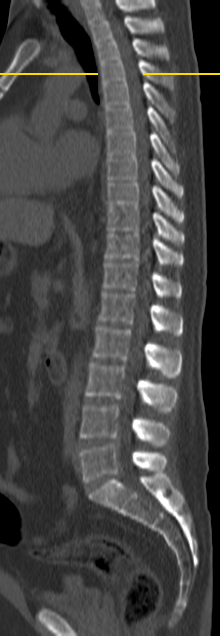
The yellow line on this side view shows where the following axial slice lies.
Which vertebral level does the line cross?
The slice is at T4.
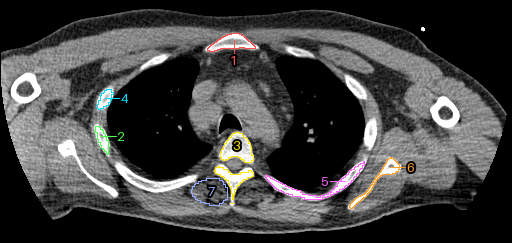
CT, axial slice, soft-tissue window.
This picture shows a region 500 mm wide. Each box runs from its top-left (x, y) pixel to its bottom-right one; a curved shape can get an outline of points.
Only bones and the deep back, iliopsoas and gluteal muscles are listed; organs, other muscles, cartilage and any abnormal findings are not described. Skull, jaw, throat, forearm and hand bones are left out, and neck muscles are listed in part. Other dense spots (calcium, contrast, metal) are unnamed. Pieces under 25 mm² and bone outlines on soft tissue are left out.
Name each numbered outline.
1: sternum
2: right 4th rib
3: T4 vertebra
4: right 3rd rib
5: left 5th rib
6: left scapula
7: right deep back muscles
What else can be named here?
Left 2nd rib: (288, 47) to (313, 57)
Left 3rd rib: (346, 77) to (365, 99)
Left 4th rib: (365, 121) to (374, 149)
Right 2nd rib: (140, 55) to (166, 69)
Right 5th rib: outline (117, 166) (125, 167) (137, 177) (155, 183) (180, 180) (199, 173) (192, 181) (182, 185) (151, 191) (126, 179)
Left humerus: (431, 96) to (459, 127)
Right humerus: (11, 73) to (40, 103)
Right scapula: outline (68, 139) (73, 143) (76, 155) (84, 169) (96, 180) (113, 188) (115, 195) (94, 182) (72, 156) (63, 156) (60, 153) (59, 145)
Left deep back muscles: (238, 181) to (273, 208)